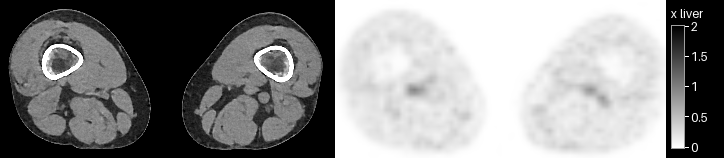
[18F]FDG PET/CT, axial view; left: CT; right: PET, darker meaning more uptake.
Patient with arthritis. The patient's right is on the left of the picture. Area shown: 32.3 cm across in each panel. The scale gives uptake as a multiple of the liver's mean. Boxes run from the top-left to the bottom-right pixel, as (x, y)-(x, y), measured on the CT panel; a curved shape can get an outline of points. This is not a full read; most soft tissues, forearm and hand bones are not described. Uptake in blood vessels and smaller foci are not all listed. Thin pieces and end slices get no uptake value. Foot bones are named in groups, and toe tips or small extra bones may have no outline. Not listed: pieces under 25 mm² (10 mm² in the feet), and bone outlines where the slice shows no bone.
Thigh level.
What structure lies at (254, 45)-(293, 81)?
Left femur, mean uptake 0.1 times the liver's.
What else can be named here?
Right femur: (40, 43)-(82, 79); mean uptake 0.1 times the liver's